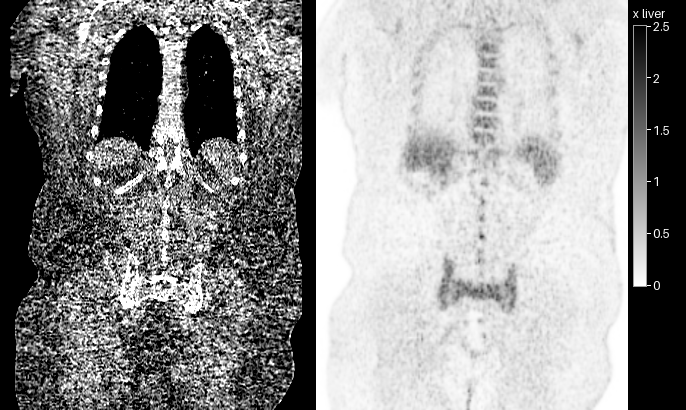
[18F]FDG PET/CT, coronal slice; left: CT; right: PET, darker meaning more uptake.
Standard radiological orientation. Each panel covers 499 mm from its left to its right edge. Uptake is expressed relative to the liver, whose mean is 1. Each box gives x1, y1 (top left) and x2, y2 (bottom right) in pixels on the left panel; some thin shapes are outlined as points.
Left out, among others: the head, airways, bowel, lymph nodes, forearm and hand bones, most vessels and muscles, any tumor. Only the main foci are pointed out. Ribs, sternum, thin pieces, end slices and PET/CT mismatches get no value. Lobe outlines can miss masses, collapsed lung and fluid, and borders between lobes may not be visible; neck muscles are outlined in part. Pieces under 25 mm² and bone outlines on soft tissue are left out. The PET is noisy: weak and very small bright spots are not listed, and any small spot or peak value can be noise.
The plane lies in the back part of the trunk.
Structures:
- Right kidney: x1=118 y1=171 x2=125 y2=176
- Liver: x1=93 y1=139 x2=134 y2=170; mean uptake on this slice 1.1 times the whole liver's mean
- Left lower lobe: x1=183 y1=26 x2=235 y2=157; mean uptake 0.2 times the liver's
- Right lower lobe: x1=95 y1=70 x2=160 y2=151; mean uptake 0.3 times the liver's
- Right upper lobe: x1=105 y1=26 x2=160 y2=96; mean uptake 0.2 times the liver's
- Spleen: x1=199 y1=141 x2=235 y2=181; mean uptake 0.9 times the liver's
- Left deep back muscles: x1=170 y1=177 x2=217 y2=277 and x1=175 y1=0 x2=194 y2=21; mean uptake 0.3 times the liver's
- Right deep back muscles: x1=122 y1=177 x2=163 y2=273 and x1=148 y1=0 x2=168 y2=22; mean uptake 0.3 times the liver's
- Left gluteus maximus: x1=174 y1=272 x2=253 y2=409; mean uptake 0.3 times the liver's
- Right gluteus maximus: x1=57 y1=268 x2=129 y2=408; mean uptake 0.3 times the liver's
- Left gluteus medius: x1=203 y1=268 x2=218 y2=292; mean uptake 0.3 times the liver's
- Right gluteus medius: x1=98 y1=252 x2=125 y2=296; mean uptake 0.2 times the liver's
- Left ilium: x1=187 y1=262 x2=202 y2=312; mean uptake 1.1 times the liver's
- Right ilium: x1=119 y1=253 x2=138 y2=306; mean uptake 1.1 times the liver's
- Sacrum: x1=134 y1=271 x2=189 y2=309; mean uptake 1.2 times the liver's
- Left scapula: outline 250,25 252,26 256,32 256,34 259,37 263,37 265,40 267,49 263,55 260,52 257,43 257,38 255,36 255,32 253,31 253,29 and x1=224 y1=1 x2=247 y2=14; mean uptake 0.5 times the liver's
- Right scapula: outline 92,0 115,0 110,0 95,10 87,28 86,37 84,41 81,41 79,25 81,22 87,22 90,18 94,6 and x1=122 y1=0 x2=129 y2=2; mean uptake 0.5 times the liver's
- Vertebrae (parts of 17 levels): x1=169 y1=4 x2=173 y2=11 and x1=166 y1=16 x2=179 y2=24 and x1=159 y1=28 x2=168 y2=33 and x1=176 y1=28 x2=187 y2=33 and x1=162 y1=41 x2=181 y2=55 and x1=163 y1=57 x2=180 y2=69 and x1=162 y1=72 x2=179 y2=84 and x1=160 y1=85 x2=179 y2=99 and x1=160 y1=101 x2=179 y2=112 and x1=157 y1=116 x2=179 y2=129 and x1=157 y1=132 x2=178 y2=142 and x1=154 y1=146 x2=166 y2=169 and x1=171 y1=146 x2=181 y2=169 and x1=153 y1=167 x2=157 y2=173 and x1=179 y1=170 x2=184 y2=175 and x1=165 y1=176 x2=170 y2=188 and x1=163 y1=196 x2=168 y2=207 and x1=163 y1=212 x2=169 y2=223 and x1=162 y1=228 x2=168 y2=239 and x1=161 y1=247 x2=165 y2=257 and x1=163 y1=258 x2=167 y2=265; mean uptake 1.0 times the liver's
- Right ribs: x1=148 y1=25 x2=155 y2=30 and x1=115 y1=29 x2=124 y2=37 and x1=159 y1=38 x2=163 y2=46 and x1=105 y1=45 x2=110 y2=53 and x1=101 y1=59 x2=107 y2=65 and x1=99 y1=72 x2=105 y2=80 and x1=99 y1=88 x2=104 y2=96 and x1=96 y1=105 x2=101 y2=115 and x1=91 y1=126 x2=96 y2=135 and x1=154 y1=129 x2=156 y2=137 and x1=149 y1=148 x2=154 y2=156 and x1=87 y1=152 x2=91 y2=160 and outline 138,176 141,176 138,181 133,183 128,189 125,189 121,192 117,192 117,190 120,187 124,186 130,180 133,180 135,177 and x1=94 y1=177 x2=99 y2=185
- Left ribs: x1=216 y1=22 x2=224 y2=28 and x1=191 y1=25 x2=196 y2=30 and x1=228 y1=38 x2=234 y2=44 and x1=182 y1=40 x2=185 y2=47 and x1=231 y1=53 x2=237 y2=60 and x1=235 y1=69 x2=239 y2=78 and x1=234 y1=86 x2=239 y2=96 and x1=236 y1=107 x2=241 y2=118 and x1=180 y1=129 x2=183 y2=138 and x1=239 y1=130 x2=244 y2=140 and x1=182 y1=149 x2=189 y2=156 and x1=240 y1=154 x2=245 y2=162 and x1=232 y1=177 x2=237 y2=183 and x1=203 y1=183 x2=210 y2=189